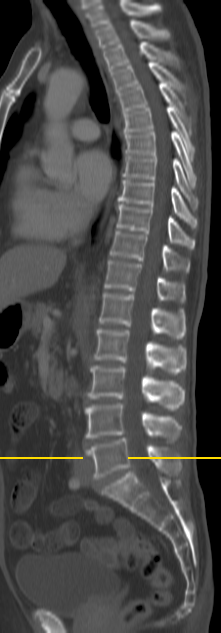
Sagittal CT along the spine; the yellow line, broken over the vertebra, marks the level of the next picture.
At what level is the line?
The slice is at L5.
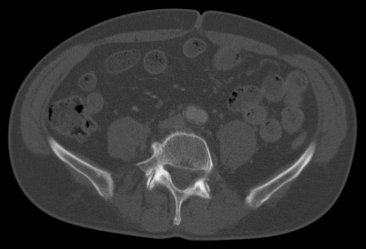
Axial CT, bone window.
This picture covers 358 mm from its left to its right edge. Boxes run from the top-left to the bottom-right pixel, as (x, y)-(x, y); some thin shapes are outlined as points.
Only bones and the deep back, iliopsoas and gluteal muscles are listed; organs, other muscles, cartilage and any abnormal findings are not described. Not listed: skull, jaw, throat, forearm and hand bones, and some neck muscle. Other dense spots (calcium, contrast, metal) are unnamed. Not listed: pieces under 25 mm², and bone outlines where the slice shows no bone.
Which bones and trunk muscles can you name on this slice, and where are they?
L5 vertebra: (137, 131)-(212, 224). The left ilium is at outline (313, 140) (316, 144) (312, 158) (298, 175) (271, 193) (255, 209) (250, 209) (245, 204) (245, 197) (251, 188) (289, 168). Right ilium at outline (46, 136) (52, 137) (74, 156) (107, 171) (113, 180) (113, 195) (107, 199) (100, 195) (89, 179) (53, 152). Left deep back muscles at (185, 194)-(241, 232). The right deep back muscles are at (117, 180)-(172, 227). Left gluteus medius at (276, 193)-(284, 201). The right gluteus medius is at (65, 167)-(89, 187). Left psoas: (219, 122)-(255, 167). The right psoas is at (108, 119)-(149, 156).